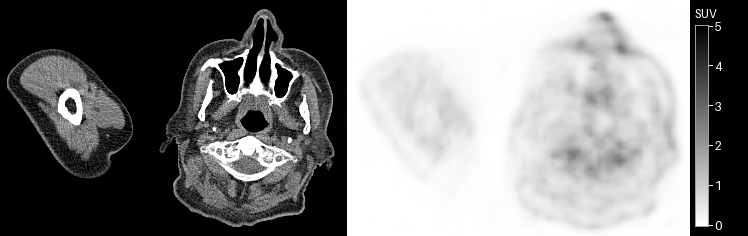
18F-FDG PET/CT, transverse slice; left: CT; right: PET, darker meaning more uptake.
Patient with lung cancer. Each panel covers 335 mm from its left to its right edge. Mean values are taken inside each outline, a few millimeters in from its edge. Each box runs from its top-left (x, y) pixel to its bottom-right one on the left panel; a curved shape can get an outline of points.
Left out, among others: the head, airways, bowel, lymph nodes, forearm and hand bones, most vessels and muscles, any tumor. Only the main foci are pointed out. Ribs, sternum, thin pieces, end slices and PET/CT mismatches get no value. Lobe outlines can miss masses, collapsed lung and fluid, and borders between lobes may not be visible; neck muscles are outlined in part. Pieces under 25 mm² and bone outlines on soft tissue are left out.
Level of the upper cervical spine.
[{"structure": "right humerus", "location": "(58, 88) to (82, 125)", "uptake": "SUVmean 0.5"}, {"structure": "cervical vertebrae (parts of two levels)", "location": "outline (244, 137) (254, 137) (267, 146) (285, 150) (297, 160) (275, 165) (258, 179) (243, 180) (230, 174) (222, 160) (201, 151) (201, 147) (212, 143) and (243, 144) to (254, 154)", "uptake": "SUVmean 1.9"}]